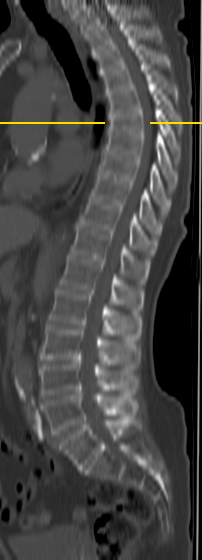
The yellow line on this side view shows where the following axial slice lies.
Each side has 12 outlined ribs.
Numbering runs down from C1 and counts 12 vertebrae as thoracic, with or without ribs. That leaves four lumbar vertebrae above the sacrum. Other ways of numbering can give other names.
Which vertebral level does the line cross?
Level: T6.
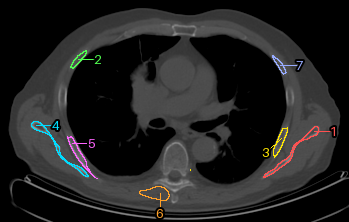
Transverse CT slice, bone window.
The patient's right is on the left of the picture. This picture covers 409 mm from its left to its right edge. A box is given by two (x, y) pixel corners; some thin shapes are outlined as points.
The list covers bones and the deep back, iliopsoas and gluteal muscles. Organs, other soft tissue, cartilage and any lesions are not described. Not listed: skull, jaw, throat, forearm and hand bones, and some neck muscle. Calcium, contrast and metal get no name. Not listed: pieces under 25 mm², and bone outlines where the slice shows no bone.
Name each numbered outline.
1: left scapula
2: right 4th rib
3: left 6th rib
4: right scapula
5: right 6th rib
6: right deep back muscles
7: left 4th rib
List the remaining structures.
Part of T5: (171, 193)-(176, 202)
T6 vertebra: (162, 142)-(187, 175) and (153, 178)-(193, 191)
Left 5th rib: (286, 89)-(293, 105)
Right 5th rib: (58, 87)-(66, 109)
Sternum: (170, 24)-(196, 35)
Left deep back muscles: (179, 188)-(206, 202)